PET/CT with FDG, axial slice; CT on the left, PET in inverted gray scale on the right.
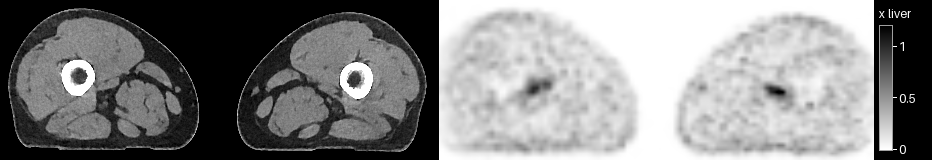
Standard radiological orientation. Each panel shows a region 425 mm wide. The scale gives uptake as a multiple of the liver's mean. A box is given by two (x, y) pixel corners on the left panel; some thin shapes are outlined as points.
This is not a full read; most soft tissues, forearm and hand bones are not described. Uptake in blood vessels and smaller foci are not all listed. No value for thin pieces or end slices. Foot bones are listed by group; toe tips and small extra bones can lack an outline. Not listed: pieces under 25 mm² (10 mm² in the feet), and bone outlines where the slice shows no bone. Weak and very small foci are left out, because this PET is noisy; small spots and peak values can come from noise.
Thigh level.
Left femur (340, 61)-(372, 99): mean uptake 0.2 times the liver's. The right femur is at (62, 58)-(94, 95), mean uptake 0.1 times the liver's.